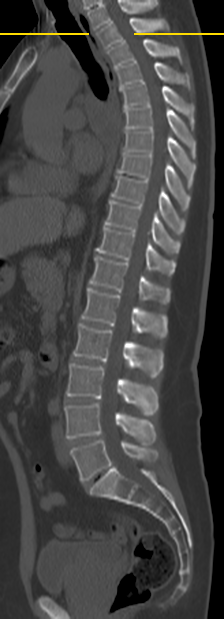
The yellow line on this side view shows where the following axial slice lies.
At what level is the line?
Level: T2.
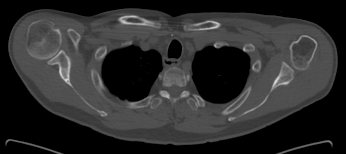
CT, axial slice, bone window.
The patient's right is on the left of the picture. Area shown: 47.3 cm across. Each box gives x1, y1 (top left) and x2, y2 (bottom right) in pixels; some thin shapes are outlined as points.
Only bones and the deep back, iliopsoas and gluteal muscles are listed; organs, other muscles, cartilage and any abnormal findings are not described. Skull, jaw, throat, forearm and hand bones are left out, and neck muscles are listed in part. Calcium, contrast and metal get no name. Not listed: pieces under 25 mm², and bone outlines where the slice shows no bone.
Anatomy:
- T2: x1=163 y1=67 x2=186 y2=86 and x1=160 y1=92 x2=171 y2=100
- Part of T3: x1=187 y1=98 x2=197 y2=109 and x1=150 y1=98 x2=161 y2=108 and x1=182 y1=90 x2=188 y2=96 and x1=162 y1=90 x2=168 y2=95
- Left rib 1: x1=214 y1=41 x2=228 y2=47
- Left rib 2: x1=243 y1=44 x2=254 y2=51
- Left rib 3: x1=193 y1=95 x2=204 y2=105 and x1=252 y1=60 x2=259 y2=71
- Left rib 4: outline 250,86 249,94 243,102 229,114 222,114 222,112 234,103
- Right rib 1: x1=121 y1=41 x2=131 y2=45
- Right rib 2: x1=95 y1=47 x2=106 y2=60
- Right rib 3: x1=92 y1=70 x2=104 y2=95 and x1=127 y1=96 x2=151 y2=107
- Left clavicle: x1=185 y1=21 x2=220 y2=30
- Right clavicle: x1=118 y1=15 x2=159 y2=27
- Left humerus: x1=289 y1=35 x2=317 y2=70
- Right humerus: x1=26 y1=20 x2=61 y2=59
- Left scapula: outline 282,62 287,63 293,69 292,79 287,84 274,88 265,101 253,110 230,120 229,116 238,116 257,106 265,98
- Right scapula: outline 60,49 73,59 70,81 74,89 94,108 104,111 105,115 101,115 90,107 59,76 58,67 55,64 47,63 48,59 and x1=68 y1=29 x2=79 y2=49
- Left paraspinal muscles: x1=177 y1=103 x2=196 y2=121
- Right paraspinal muscles: x1=149 y1=101 x2=171 y2=121